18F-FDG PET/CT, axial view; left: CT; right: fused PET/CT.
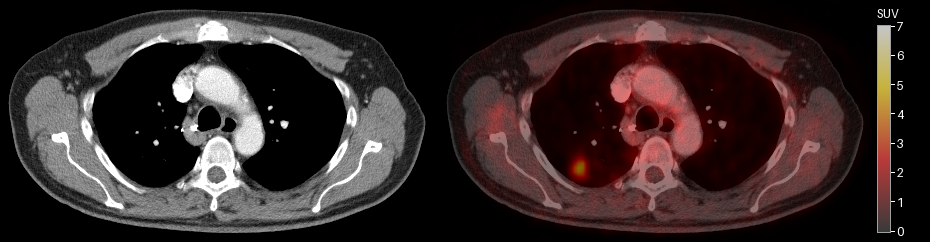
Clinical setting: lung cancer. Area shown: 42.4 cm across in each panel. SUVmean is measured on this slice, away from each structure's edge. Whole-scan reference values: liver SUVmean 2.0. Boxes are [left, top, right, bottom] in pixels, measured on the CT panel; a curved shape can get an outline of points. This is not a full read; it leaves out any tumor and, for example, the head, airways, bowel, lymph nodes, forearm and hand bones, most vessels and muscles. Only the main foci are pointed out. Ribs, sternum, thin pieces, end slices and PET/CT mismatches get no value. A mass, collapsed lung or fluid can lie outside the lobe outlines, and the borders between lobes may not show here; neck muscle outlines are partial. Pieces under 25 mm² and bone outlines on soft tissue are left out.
Thoracic level.
Outlined structures:
- Left lower lobe: [243, 156, 305, 189]; SUVmean 0.4, well below the liver
- Right lower lobe: [170, 166, 192, 181]
- Left upper lobe: [220, 44, 345, 178]; SUVmean 0.5, well below the liver
- Right upper lobe: [93, 44, 200, 186]; SUVmean 0.5, well below the liver
- Aorta: [196, 65, 246, 111] and [235, 113, 263, 155]; SUVmean 1.6, below the liver
- Left deep back muscles: [220, 190, 254, 212]; SUVmean 0.7
- Right deep back muscles: [175, 190, 208, 211]; SUVmean 0.9
- Left scapula: outline 368,141 380,143 381,147 378,151 366,153 357,173 350,180 332,186 322,196 318,210 314,211 313,208 322,193 336,179 347,172 352,174 357,169
- Right scapula: outline 61,132 67,135 69,155 72,160 99,180 110,197 120,203 121,207 106,204 106,193 101,185 69,160 67,148 63,143 52,139 54,134
- Sternum: [196, 21, 228, 40]
- Vertebrae (parts of two levels): [209, 136, 228, 143] and outline 207,144 215,149 223,149 229,144 234,156 232,174 249,191 243,186 233,186 214,197 200,186 190,186 184,191 187,182 199,178 203,171 201,159 and [210, 198, 215, 209]; SUVmean 1.2
- Right ribs: [130, 41, 157, 55] and [84, 93, 94, 111] and [83, 119, 91, 140] and outline 96,147 105,153 117,174 124,181 140,190 140,192 127,186 106,168 96,152 and [194, 159, 199, 172]
- Left ribs: [266, 38, 299, 54] and [335, 79, 348, 97] and [347, 107, 356, 126] and [327, 141, 346, 172]
A focus of increased uptake lies in the right lung field, in or next to the right upper lobe, at [135, 160, 147, 176]; peak SUV 4.4 in this picture.